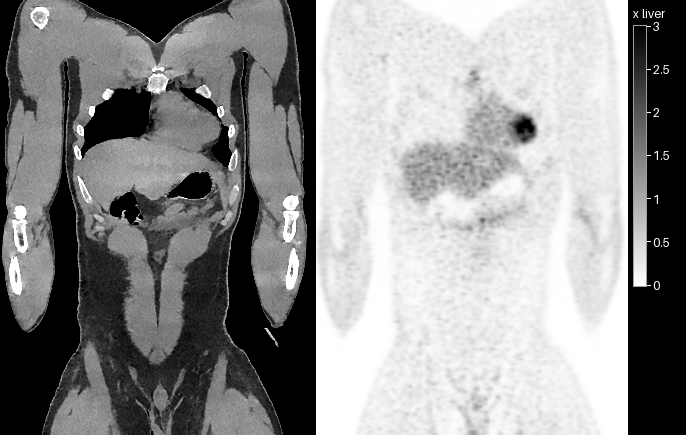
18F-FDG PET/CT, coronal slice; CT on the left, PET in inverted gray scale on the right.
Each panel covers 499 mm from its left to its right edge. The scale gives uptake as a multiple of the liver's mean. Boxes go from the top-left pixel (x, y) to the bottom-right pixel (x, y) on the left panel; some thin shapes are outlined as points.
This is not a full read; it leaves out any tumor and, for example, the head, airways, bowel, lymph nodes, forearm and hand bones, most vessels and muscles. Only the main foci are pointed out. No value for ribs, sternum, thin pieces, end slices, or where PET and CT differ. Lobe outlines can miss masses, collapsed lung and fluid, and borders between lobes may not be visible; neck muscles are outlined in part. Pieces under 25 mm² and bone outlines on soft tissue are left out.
The plane lies in the front part of the trunk.
Outlined structures:
- Liver: (82, 137) to (212, 209); here 1.0 times the whole liver's mean
- Left lower lobe: (225, 161) to (228, 163)
- Right lower lobe: (80, 146) to (83, 151)
- Right middle lobe: (82, 91) to (148, 148); mean uptake 0.2 times the liver's
- Left upper lobe: (212, 122) to (231, 161) and outline (180, 85) (196, 86) (197, 91) (214, 102) (218, 114) (187, 95) (180, 88); mean uptake 0.2 times the liver's
- Right upper lobe: (113, 85) to (137, 93) and (140, 87) to (146, 91)
- Stomach: (163, 166) to (216, 199); mean uptake 0.2 times the liver's
- Myocardium: (197, 115) to (218, 143); peak above 3 times the liver's mean, the top of the scale
- Left ventricle: (206, 127) to (211, 135)
- Right ventricle: (157, 94) to (201, 149); mean uptake 1.0 times the liver's
- Left humerus: (283, 194) to (298, 209); mean uptake 0.1 times the liver's
- Right humerus: (30, 5) to (48, 29) and (11, 204) to (25, 218); mean uptake 0.2 times the liver's
- Sternum: (148, 66) to (167, 93)
- Right ribs: (103, 89) to (112, 99) and (89, 105) to (93, 115) and (77, 125) to (82, 135) and (74, 146) to (81, 158) and outline (79, 177) (88, 195) (90, 196) (90, 199) (87, 201) (87, 203) (82, 195) (82, 191) (80, 190)
- Left ribs: (197, 85) to (210, 96) and (218, 106) to (223, 116) and (228, 125) to (234, 136) and (229, 150) to (236, 169)